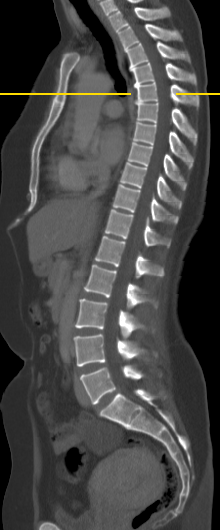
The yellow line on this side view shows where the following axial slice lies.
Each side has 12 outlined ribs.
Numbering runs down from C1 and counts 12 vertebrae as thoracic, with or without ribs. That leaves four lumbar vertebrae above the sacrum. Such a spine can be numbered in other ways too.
The line crosses the T5 vertebral body.
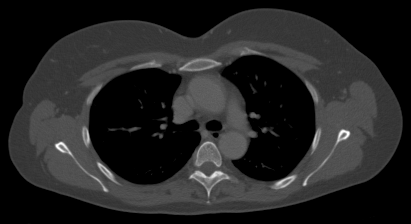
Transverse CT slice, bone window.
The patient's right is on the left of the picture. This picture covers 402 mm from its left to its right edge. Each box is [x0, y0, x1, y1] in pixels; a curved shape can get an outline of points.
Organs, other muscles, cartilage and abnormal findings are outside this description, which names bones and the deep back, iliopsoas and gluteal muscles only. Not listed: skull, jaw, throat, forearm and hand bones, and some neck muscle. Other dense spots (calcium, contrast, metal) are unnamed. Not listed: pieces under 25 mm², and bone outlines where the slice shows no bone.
[{"structure": "T5 vertebra", "location": "outline 196,170 207,177 220,170 232,175 237,183 228,179 219,180 207,194 206,187 200,182 187,179 and [195, 141, 221, 166]"}, {"structure": "left 2nd rib", "location": "[241, 47, 263, 54]"}, {"structure": "left 3rd rib", "location": "[306, 81, 317, 103]"}, {"structure": "left 4th rib", "location": "[310, 129, 320, 154]"}, {"structure": "left 5th rib", "location": "[270, 177, 294, 188]"}, {"structure": "right 2nd rib", "location": "[130, 61, 155, 69]"}, {"structure": "right 3rd rib", "location": "[87, 86, 100, 105]"}, {"structure": "right 4th rib", "location": "[82, 127, 89, 148]"}, {"structure": "right 5th rib", "location": "[98, 163, 120, 185]"}, {"structure": "sternum", "location": "[180, 58, 219, 70]"}, {"structure": "left scapula", "location": "[303, 129, 349, 185]"}, {"structure": "right scapula", "location": "[55, 141, 107, 191]"}, {"structure": "left deep back muscles", "location": "[213, 183, 241, 199]"}, {"structure": "right deep back muscles", "location": "[172, 183, 205, 199]"}]